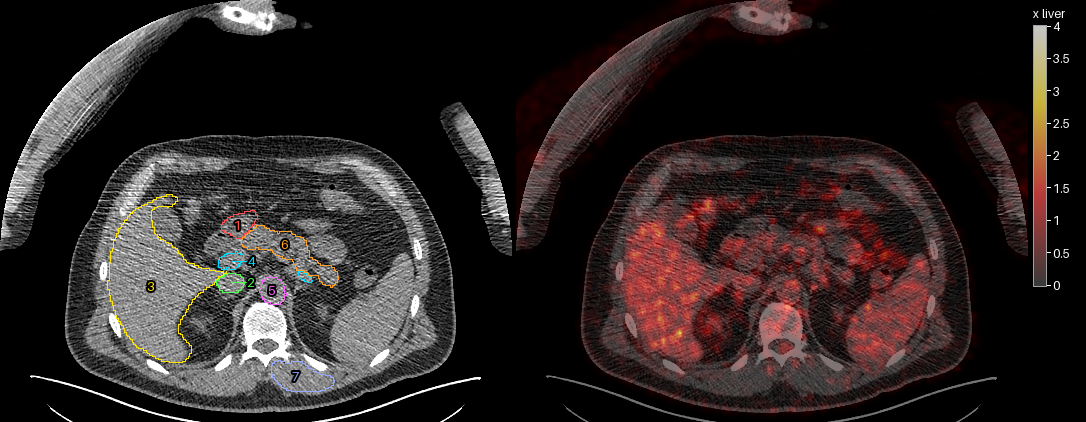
[18F]FDG PET/CT, transverse slice; left: CT; right: fused PET/CT.
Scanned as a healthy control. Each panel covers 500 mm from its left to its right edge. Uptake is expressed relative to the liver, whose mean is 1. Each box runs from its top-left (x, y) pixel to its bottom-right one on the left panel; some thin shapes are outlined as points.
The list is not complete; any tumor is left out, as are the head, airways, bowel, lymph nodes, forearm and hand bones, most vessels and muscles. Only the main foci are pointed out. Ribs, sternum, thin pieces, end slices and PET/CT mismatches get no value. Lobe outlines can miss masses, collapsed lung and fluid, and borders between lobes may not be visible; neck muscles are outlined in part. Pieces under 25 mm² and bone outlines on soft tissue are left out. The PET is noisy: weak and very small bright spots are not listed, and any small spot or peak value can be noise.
Abdomen.
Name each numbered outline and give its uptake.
1: stomach, mean uptake 0.1 times the liver's
2: inferior vena cava, mean uptake 0.8 times the liver's
3: liver, here 1.0 times the whole liver's mean
4: portal and splenic vein, mean uptake 0.5 times the liver's
5: aorta, mean uptake 0.8 times the liver's
6: pancreas, mean uptake 0.5 times the liver's
7: left deep back muscles, mean uptake 0.1 times the liver's
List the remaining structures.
Left adrenal gland: (295, 280) to (304, 292)
Right adrenal gland: (218, 293) to (234, 301)
Gallbladder: (152, 207) to (182, 242); mean uptake 0.6 times the liver's
Spleen: (328, 253) to (413, 362); mean uptake 0.8 times the liver's
Right deep back muscles: (192, 360) to (260, 391); mean uptake 0.1 times the liver's
Vertebra: (241, 303) to (290, 365); mean uptake 0.7 times the liver's
Right ribs: (100, 261) to (106, 279) and (109, 314) to (120, 336) and (215, 356) to (231, 370) and (147, 360) to (166, 373)
Left ribs: (414, 240) to (420, 259) and (411, 295) to (417, 316) and (371, 349) to (388, 365) and (304, 355) to (325, 370)